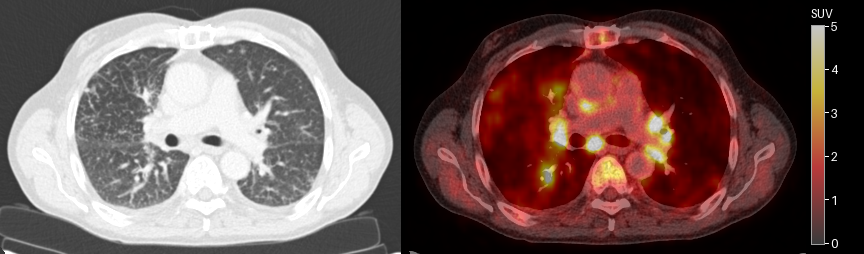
[18F]FDG PET/CT, axial view (lung window); left: CT; right: fused PET/CT.
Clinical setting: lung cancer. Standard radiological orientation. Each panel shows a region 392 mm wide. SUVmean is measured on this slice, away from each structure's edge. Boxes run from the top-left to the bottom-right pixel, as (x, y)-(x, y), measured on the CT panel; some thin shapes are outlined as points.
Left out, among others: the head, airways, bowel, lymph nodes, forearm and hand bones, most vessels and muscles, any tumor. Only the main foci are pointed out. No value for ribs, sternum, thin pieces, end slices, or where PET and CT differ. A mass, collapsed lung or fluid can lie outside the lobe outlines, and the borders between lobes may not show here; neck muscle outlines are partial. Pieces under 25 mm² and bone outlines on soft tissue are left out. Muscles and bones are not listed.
The slice passes through the chest.
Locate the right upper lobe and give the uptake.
At (75, 47)-(176, 149); SUVmean about 1.2.
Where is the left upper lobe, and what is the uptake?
At (203, 39)-(323, 146); SUVmean about 0.8.
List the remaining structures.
Aorta: (166, 62)-(206, 103) and (221, 150)-(248, 178); SUVmean about 1.4
Pulmonary artery: outline (218, 75) (228, 75) (234, 82) (237, 115) (262, 139) (263, 146) (259, 151) (244, 151) (217, 125) (194, 132) (158, 128) (160, 122) (205, 101); SUVmean about 1.4
Left lower lobe: (240, 142)-(323, 206); SUVmean about 1.0
Right lower lobe: (78, 144)-(188, 209); SUVmean about 1.2
There is a focus of increased uptake in the chest, near the midline, next to the pulmonary artery (peak over SUV 5, where the scale ends), at (180, 136)-(199, 153). Focal uptake in the chest, left of the midline, next to the pulmonary artery and the left upper lobe, at (244, 112)-(268, 142): peak over SUV 5, where the scale ends. Focal uptake in the chest, right of the midline, at (145, 117)-(162, 151): peak over SUV 5, where the scale ends. A focus of increased uptake lies in the chest, left of the midline, next to the pulmonary artery and the aorta, at (242, 149)-(261, 166); peak over SUV 5, where the scale ends. A focus of increased uptake lies in the right lung field, in or next to the right lower lobe, at (134, 161)-(149, 187); peak over SUV 5, where the scale ends. Focal uptake in the chest, right of the midline, next to the aorta and the pulmonary artery, at (174, 103)-(185, 109): peak over SUV 5, where the scale ends.